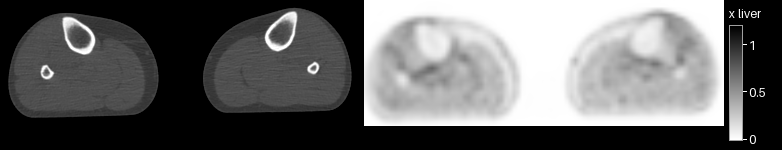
PET/CT with FDG, axial slice (bone window); CT on the left, PET in inverted gray scale on the right.
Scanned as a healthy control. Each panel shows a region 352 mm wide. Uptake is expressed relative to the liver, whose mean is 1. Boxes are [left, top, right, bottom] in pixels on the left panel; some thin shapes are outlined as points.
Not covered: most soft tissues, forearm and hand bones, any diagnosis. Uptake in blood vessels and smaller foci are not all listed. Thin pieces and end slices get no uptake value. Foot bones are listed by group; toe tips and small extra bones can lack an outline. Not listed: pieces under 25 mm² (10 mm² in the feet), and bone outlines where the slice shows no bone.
Lower legs.
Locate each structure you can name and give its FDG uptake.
Left fibula at [307, 61, 319, 74]. Right fibula at [40, 64, 53, 79]. Left tibia, [264, 11, 297, 52], mean uptake 0.1 times the liver's. The right tibia is at [61, 16, 95, 55], mean uptake 0.2 times the liver's.